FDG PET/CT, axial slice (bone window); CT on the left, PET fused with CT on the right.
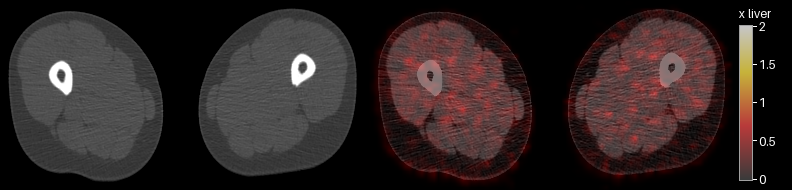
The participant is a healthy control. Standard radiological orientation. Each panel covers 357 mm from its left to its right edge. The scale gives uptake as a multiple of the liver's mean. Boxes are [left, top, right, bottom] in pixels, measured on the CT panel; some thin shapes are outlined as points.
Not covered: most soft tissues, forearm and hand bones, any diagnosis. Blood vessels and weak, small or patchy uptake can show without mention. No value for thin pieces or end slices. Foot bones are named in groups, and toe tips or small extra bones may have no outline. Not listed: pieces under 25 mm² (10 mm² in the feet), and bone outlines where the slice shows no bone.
The slice passes through the thighs.
The left femur is at [290, 52, 316, 87], mean uptake 0.1 times the liver's. The right femur is at [48, 59, 73, 95], mean uptake 0.2 times the liver's.